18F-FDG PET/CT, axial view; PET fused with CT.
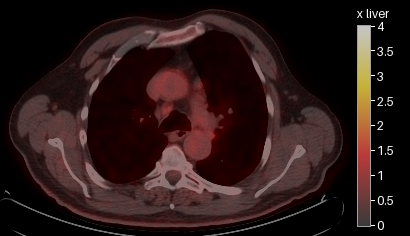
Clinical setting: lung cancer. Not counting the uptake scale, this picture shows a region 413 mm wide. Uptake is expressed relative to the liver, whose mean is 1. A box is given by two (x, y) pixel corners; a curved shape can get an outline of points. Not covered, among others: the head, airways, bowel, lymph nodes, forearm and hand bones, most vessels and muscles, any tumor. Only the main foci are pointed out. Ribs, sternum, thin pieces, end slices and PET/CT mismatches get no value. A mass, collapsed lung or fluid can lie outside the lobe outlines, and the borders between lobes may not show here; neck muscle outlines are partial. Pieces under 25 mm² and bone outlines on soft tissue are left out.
Thoracic level.
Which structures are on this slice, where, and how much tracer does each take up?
On this slice:
- Lower lobe of the left lung: (197, 136)-(261, 185); about 0.3 x liver
- Lower lobe of the right lung: outline (161, 150) (153, 167) (142, 176) (129, 181) (113, 181) (140, 168)
- Upper lobe of the left lung: (189, 32)-(266, 151); about 0.3 x liver
- Upper lobe of the right lung: (88, 50)-(170, 180); about 0.3 x liver
- Aorta: (183, 132)-(211, 159) and (162, 74)-(187, 99); about 0.6 x liver
- Pulmonary artery: (196, 107)-(208, 125)
- Left paraspinal muscles: (176, 189)-(208, 206); about 0.4 x liver
- Right paraspinal muscles: (137, 187)-(168, 205); about 0.3 x liver
- Left scapula: outline (298, 145) (303, 148) (303, 153) (292, 160) (285, 172) (276, 181) (255, 196) (260, 189) (275, 179) (284, 170)
- Right scapula: outline (54, 138) (58, 138) (62, 142) (64, 156) (68, 166) (73, 174) (85, 185) (88, 195) (68, 170) (60, 149) (49, 142) (50, 139)
- Sternum: (152, 25)-(198, 44)
- Vertebrae (parts of two levels): (161, 146)-(187, 167) and outline (163, 167) (182, 168) (184, 176) (196, 183) (201, 191) (185, 186) (170, 188) (156, 185) (145, 188) (146, 182) (160, 176)
- Right ribs: (107, 56)-(119, 72) and (90, 80)-(97, 94) and (82, 107)-(87, 119) and (80, 131)-(85, 147) and (146, 162)-(160, 178) and (86, 164)-(107, 187)
- Left ribs: (253, 59)-(264, 81) and (267, 97)-(272, 115) and (261, 138)-(270, 166) and outline (190, 165) (191, 169) (204, 180) (222, 187) (238, 188) (241, 191) (228, 194) (204, 188) (187, 174) (187, 168)